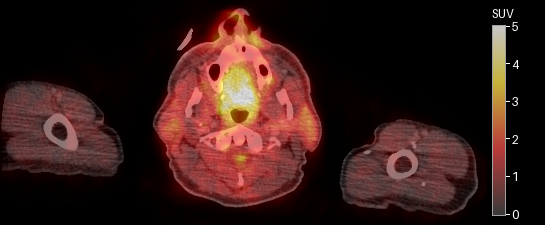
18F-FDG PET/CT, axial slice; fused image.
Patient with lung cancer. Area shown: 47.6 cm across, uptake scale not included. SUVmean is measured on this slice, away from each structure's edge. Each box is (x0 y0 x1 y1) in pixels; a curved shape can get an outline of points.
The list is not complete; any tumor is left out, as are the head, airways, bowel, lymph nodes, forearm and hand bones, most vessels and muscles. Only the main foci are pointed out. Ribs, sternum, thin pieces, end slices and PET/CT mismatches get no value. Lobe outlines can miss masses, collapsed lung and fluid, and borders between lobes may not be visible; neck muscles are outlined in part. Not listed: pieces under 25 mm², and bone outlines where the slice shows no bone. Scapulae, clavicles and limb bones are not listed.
Level of the upper cervical spine.
Outlined structures:
Cervical vertebrae (parts of two levels): (199 124 261 149) and (233 132 243 145) and (269 138 280 148) and (239 175 241 185); mean SUV 1.7
An area of increased uptake lies at the level of the upper neck, near the midline, next to the spine, covering (215 61 259 128); peak above the display maximum of SUV 5. A focus of increased uptake lies at the level of the upper neck, over 4 cm in front of the spine, at (238 33 261 46); SUV up to 3.4 here. There is a focus of increased uptake at the level of the upper neck, near the midline, beside the spine (SUV up to 3.4 here), at (236 155 245 163). Focal uptake at the level of the upper neck, over 4 cm in front of the spine, near the midline, at (232 12 240 21): SUV up to 2.9 here. There is a focus of increased uptake at the level of the upper neck, over 4 cm in front of the spine (SUV up to 2.9 here), at (266 77 273 84). Focal uptake at the level of the upper neck, far left of the midline, at (307 116 310 130): SUV up to 2.7 here.